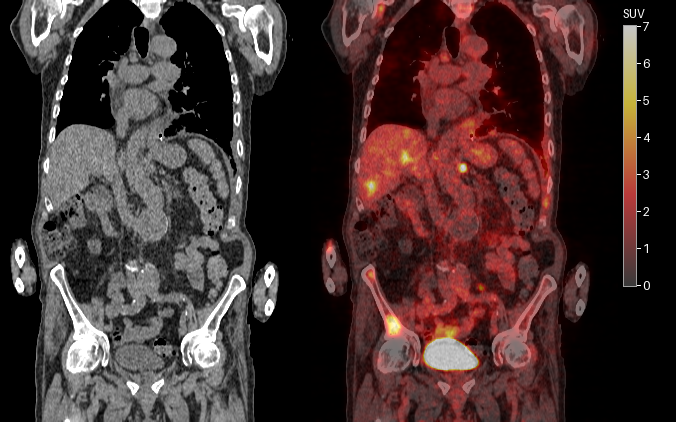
FDG PET/CT, coronal view; CT on the left, PET fused with CT on the right.
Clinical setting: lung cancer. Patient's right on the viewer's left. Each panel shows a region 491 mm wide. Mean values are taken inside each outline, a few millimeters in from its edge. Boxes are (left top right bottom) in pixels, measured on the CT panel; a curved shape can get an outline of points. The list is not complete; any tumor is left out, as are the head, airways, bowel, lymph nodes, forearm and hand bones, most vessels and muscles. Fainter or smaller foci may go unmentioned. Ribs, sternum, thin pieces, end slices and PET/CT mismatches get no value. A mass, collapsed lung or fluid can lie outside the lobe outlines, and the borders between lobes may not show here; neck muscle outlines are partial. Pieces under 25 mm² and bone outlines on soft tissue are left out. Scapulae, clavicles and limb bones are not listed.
The plane lies in the middle of the trunk.
Left adrenal gland at (165 184 169 190) and (173 191 177 196). The liver is at (48 124 114 207) and (117 156 123 170), SUVmean 2.5 outside the foci. Left lower lobe, (176 99 231 147) and (168 126 178 132), SUVmean 0.7, well below the liver. The right lower lobe is at (56 105 113 134), SUVmean 0.5, well below the liver. Right middle lobe (61 81 109 112): SUVmean 0.7, well below the liver. Left upper lobe, (161 2 232 108), SUVmean 0.4, well below the liver. Right upper lobe, (65 0 141 85), SUVmean 0.7, well below the liver. The pancreas is at (172 176 175 181). Spleen outline 190,139 205,141 210,146 214,157 221,163 224,181 228,189 224,198 220,196 217,190 218,180 213,177 209,170 211,163 208,162 206,164 201,160 198,154 190,147 188,143: SUVmean 2.0, below the liver. The stomach is at (150 144 186 168), SUVmean 2.6; within 1 cm of its outline or inside it: peak SUV 5.5 in this picture. Left atrium (123 88 156 117): SUVmean 1.6, below the liver. Right atrium, (110 101 128 123), SUVmean 1.2, below the liver. The aorta is at (126 129 166 239) and (152 36 175 55) and (138 263 156 286), SUVmean 1.6, below the liver. The left iliac or femoral artery is at (146 287 186 301) and (179 309 186 327), SUVmean 2.4, similar to the liver. Right iliac or femoral artery, (117 294 144 310) and (105 324 108 327), SUVmean 2.3, similar to the liver. Left iliac or femoral vein: (178 326 185 335) and (137 291 141 293). Right iliac or femoral vein at (129 287 137 295) and (105 324 111 331). Inferior vena cava (107 159 132 226) and (115 122 127 138) and (128 274 134 280): SUVmean 1.8, below the liver. Portal and splenic vein at (165 174 169 177) and (91 173 99 175). Pulmonary artery, (120 66 148 82) and (153 64 178 78), SUVmean 1.7, below the liver. The right gluteus medius is at (44 285 56 350), SUVmean 0.8. Left gluteus minimus, (223 302 238 346), SUVmean 0.6. Right gluteus minimus, (56 293 69 352), SUVmean 0.7. The left iliopsoas is at outline 220,296 222,296 221,299 202,325 190,331 186,300 188,300 193,309 199,309 204,306 211,306 218,301 and (208 368 222 387), SUVmean 1.0. Right iliopsoas (72 294 103 329) and (73 375 83 389): SUVmean 1.4. Left hip bone outline 235,274 238,274 242,279 244,283 243,290 235,294 219,319 213,340 203,342 194,355 190,353 191,363 185,365 181,359 180,352 182,339 186,334 203,327 206,319 220,303 220,300 223,299 232,276 and (151 379 163 393): SUVmean 1.4. Right hip bone, outline 57,264 62,266 62,277 75,305 92,327 102,332 107,338 109,357 106,365 101,365 103,354 99,350 96,350 91,344 78,344 73,338 75,328 70,311 65,305 65,300 59,287 51,278 51,270 and (127 381 138 393), SUVmean 1.4 outside the focus. Vertebra (140 0 160 16): SUVmean 2.3. Right ribs: (103 0 107 3) and (132 0 138 5) and (73 28 81 37) and (65 56 70 65) and (61 75 67 83) and (56 92 62 100) and (53 107 58 117) and (49 128 55 142) and (44 158 48 172) and (45 197 51 209). The left ribs are at (216 24 224 35) and (225 51 230 61) and (231 75 236 83) and (234 94 238 102) and (234 113 238 125) and (237 141 241 155) and (237 178 240 192) and (229 218 234 224).
A focus of increased uptake lies in the liver, at (55 180 64 192); peak above SUV 7, the top of the scale. A focus of increased uptake lies in the right hip bone, at (76 317 88 333); peak SUV 6.4 in this picture. Focal uptake in the liver, at (90 152 100 162): peak SUV 6.2 in this picture. There is a focus of increased uptake at the level of the lower neck or upper chest, 13 cm right of the midline (peak SUV 4.3 in this picture), at (68 6 70 10).
Further areas of uptake in the abdomen or pelvis: (112 328 167 370), (148 163 155 172) and (126 328 128 331); highest among them: peak above SUV 7, the top of the scale.